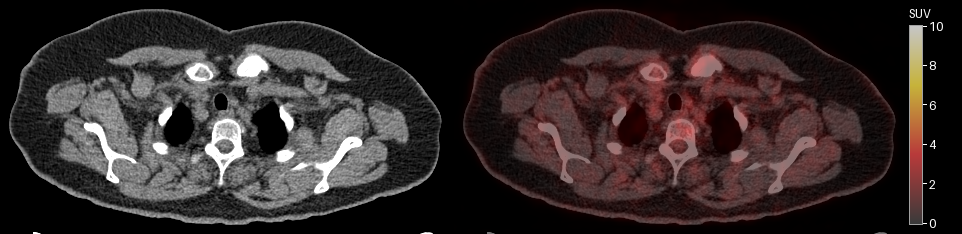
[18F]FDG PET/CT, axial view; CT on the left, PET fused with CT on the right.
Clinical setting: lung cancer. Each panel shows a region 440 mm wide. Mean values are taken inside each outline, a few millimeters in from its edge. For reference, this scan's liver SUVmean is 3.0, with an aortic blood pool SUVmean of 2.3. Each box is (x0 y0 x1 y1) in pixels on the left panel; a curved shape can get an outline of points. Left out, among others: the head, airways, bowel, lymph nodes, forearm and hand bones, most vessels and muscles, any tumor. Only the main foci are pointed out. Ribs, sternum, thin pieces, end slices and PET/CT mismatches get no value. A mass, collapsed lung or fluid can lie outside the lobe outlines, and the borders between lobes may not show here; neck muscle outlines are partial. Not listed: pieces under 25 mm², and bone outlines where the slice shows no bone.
Lower neck and top of the chest.
| Structure | Location | Uptake |
|---|---|---|
| left upper lobe | (257 104 285 151) | - |
| right upper lobe | (166 107 191 141) | - |
| left deep back muscles | (228 159 257 186) | SUVmean 1.1 |
| right deep back muscles | (186 158 217 183) | SUVmean 1.1 |
| left clavicle | (236 55 266 76) | SUVmean 1.6 |
| right clavicle | (186 63 212 81) | SUVmean 1.7 |
| left scapula | outline 349,136 357,137 361,144 342,156 327,176 327,188 316,192 321,172 317,168 294,168 309,160 329,160 | SUVmean 0.9 |
| right scapula | outline 86,123 100,125 109,147 136,162 125,158 114,160 112,171 118,179 116,182 107,178 108,161 100,140 94,132 85,128 | - |
| vertebra | (206 119 244 173) | SUVmean 1.9 |
| right ribs | (158 109 171 125) and (154 144 167 154) | - |
| left ribs | (280 109 293 129) and (277 150 293 160) | - |